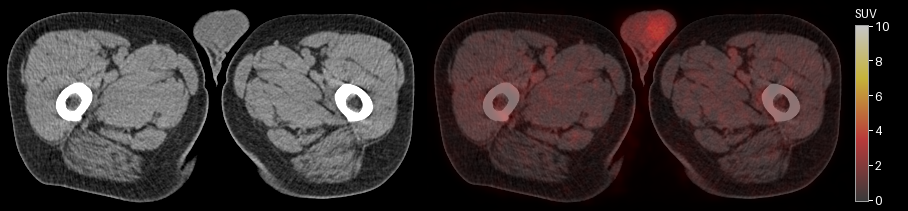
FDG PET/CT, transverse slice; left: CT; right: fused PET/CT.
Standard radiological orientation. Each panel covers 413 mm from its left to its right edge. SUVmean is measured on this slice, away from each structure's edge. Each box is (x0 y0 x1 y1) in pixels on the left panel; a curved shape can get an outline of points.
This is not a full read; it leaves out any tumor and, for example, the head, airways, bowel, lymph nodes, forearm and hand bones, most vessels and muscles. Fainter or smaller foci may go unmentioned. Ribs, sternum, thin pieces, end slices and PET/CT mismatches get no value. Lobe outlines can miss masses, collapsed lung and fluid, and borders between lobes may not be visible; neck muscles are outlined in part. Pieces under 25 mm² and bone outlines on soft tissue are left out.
Upper thighs.
On this slice:
Left gluteus maximus: (300 132 355 177); SUVmean 0.6
Right gluteus maximus: (69 135 136 177); SUVmean 0.5
Left femur: (335 84 372 121); SUVmean 0.9
Right femur: (56 82 91 121); SUVmean 1.0